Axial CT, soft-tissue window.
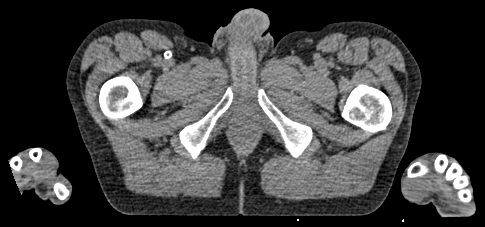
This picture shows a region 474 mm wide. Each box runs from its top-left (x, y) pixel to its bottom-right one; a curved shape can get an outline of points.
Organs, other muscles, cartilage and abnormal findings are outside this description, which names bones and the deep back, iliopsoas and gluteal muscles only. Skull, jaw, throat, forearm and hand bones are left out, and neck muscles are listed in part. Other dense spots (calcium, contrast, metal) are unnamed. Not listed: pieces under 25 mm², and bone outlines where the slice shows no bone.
Pelvis.
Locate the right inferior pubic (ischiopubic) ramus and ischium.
Outline (228, 88) (231, 89) (230, 104) (217, 117) (204, 147) (194, 158) (181, 142) (180, 132) (205, 117).
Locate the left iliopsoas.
At (340, 79) to (351, 90).
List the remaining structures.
Left inferior pubic (ischiopubic) ramus and ischium: outline (258, 89) (265, 92) (281, 114) (310, 128) (310, 141) (297, 156) (289, 151) (280, 131) (261, 108)
Right iliopsoas: (140, 79) to (145, 84)
Left gluteus maximus: (265, 139) to (387, 198)
Right femur: (99, 76) to (141, 120)
Right gluteus maximus: (109, 132) to (222, 195)
Left femur: (342, 84) to (391, 132)